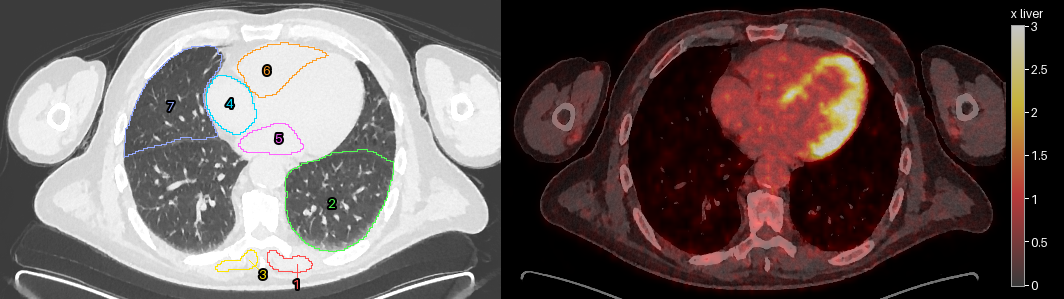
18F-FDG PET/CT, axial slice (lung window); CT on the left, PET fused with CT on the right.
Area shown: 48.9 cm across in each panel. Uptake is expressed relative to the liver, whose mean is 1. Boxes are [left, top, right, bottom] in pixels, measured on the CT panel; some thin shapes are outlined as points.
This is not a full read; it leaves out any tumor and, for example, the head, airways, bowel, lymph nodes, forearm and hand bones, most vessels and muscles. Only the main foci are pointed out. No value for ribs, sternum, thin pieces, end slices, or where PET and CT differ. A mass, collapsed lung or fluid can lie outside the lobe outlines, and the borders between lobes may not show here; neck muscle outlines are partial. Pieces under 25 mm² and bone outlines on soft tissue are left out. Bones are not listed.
Thoracic level.
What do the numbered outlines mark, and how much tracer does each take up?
1: left deep back muscles, mean uptake 0.3 times the liver's
2: left lower lobe, mean uptake 0.2 times the liver's
3: right deep back muscles, mean uptake 0.3 times the liver's
4: right atrium, mean uptake 0.8 times the liver's
5: left atrium, mean uptake 0.8 times the liver's
6: right ventricle, mean uptake 0.8 times the liver's
7: right middle lobe, mean uptake 0.2 times the liver's
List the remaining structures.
Right lower lobe: [124, 137, 246, 254]; mean uptake 0.2 times the liver's
Left upper lobe: [333, 60, 395, 160]; mean uptake 0.2 times the liver's
Myocardium: outline 326,56 346,59 359,75 362,92 354,123 342,140 329,151 312,154 304,147 325,141 346,117 350,103 350,81 346,73 337,65 324,66 296,95 286,98 275,98 275,95 303,67; mean uptake 2.5 times the liver's
Left ventricle: [269, 66, 349, 146]; mean uptake 1.3 times the liver's
Aorta: [248, 157, 284, 187]; mean uptake 0.9 times the liver's